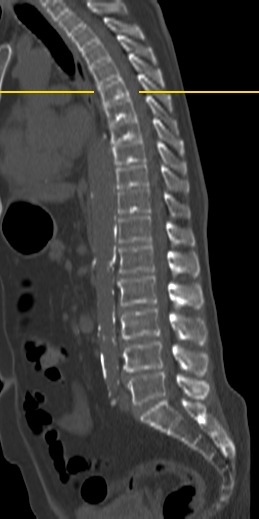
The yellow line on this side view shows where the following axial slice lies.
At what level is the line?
The line crosses the T6 vertebral body.
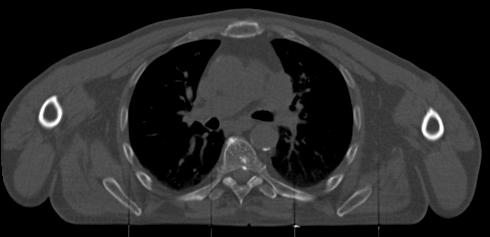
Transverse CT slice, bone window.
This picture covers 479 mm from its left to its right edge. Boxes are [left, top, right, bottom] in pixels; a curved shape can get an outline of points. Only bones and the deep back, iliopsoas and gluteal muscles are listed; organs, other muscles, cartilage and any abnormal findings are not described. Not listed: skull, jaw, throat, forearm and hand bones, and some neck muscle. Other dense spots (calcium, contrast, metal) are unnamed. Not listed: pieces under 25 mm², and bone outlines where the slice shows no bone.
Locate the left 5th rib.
At [346, 143, 356, 164].
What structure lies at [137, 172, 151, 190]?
Right 6th rib.
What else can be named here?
Left deep back muscles: [248, 192, 285, 210]
Sternum: [223, 21, 261, 37]
Right 7th rib: outline 218,168 222,172 222,177 203,198 180,199 186,194 211,184 218,175
Right scapula: outline 107,176 112,177 125,195 135,203 140,209 139,214 125,206 107,190 103,183
Left 4th rib: [354, 106, 360, 128]
T6 vertebra: [221, 137, 260, 171] and [223, 180, 262, 202]
Left humerus: [421, 107, 443, 141]
Right 2nd rib: [172, 32, 191, 47]
Left 7th rib: outline 262,166 270,177 310,194 311,199 304,201 277,192 260,175 259,170
Right 4th rib: [120, 108, 126, 130]
Left scapula: [337, 186, 370, 215]
Right deep back muscles: [200, 192, 234, 210]
Left 2nd rib: [288, 31, 308, 45]
Right 5th rib: [123, 143, 133, 164]
Right humerus: [38, 95, 62, 128]
Part of T7: [260, 186, 276, 198] and [209, 189, 220, 198] and [248, 176, 260, 184] and [224, 177, 234, 184]
Left 6th rib: [324, 174, 342, 191]
Left 3rd rib: [340, 66, 354, 87]
Right 3rd rib: [131, 63, 145, 85]